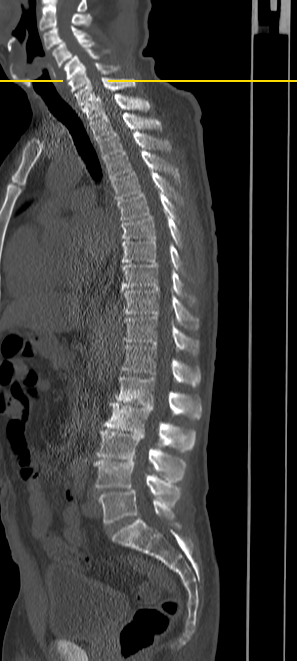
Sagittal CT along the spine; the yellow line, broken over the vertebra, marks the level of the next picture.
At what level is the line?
Level: C6.
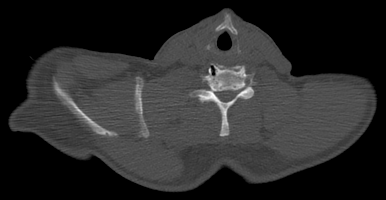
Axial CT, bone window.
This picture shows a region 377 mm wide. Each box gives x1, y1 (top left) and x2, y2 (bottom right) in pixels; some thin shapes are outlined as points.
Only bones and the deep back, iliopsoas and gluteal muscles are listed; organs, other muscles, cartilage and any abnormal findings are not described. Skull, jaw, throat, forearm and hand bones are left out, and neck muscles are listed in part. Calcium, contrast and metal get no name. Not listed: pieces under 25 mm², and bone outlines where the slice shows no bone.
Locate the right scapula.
Outline 54,79 86,116 117,134 99,134 80,120 55,94 and x1=134 y1=81 x2=146 y2=136.
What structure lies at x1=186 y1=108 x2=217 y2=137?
Right deep back muscles (part).
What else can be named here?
Part of C7: outline 209,81 219,89 212,90 212,93 224,103 236,98 247,86 252,89 252,94 238,96 226,109 228,134 223,136 220,134 223,124 220,106 214,100 190,96 190,92 197,89 211,91
Left deep back muscles (part): x1=230 y1=103 x2=259 y2=137
C6 vertebra: x1=203 y1=63 x2=256 y2=90